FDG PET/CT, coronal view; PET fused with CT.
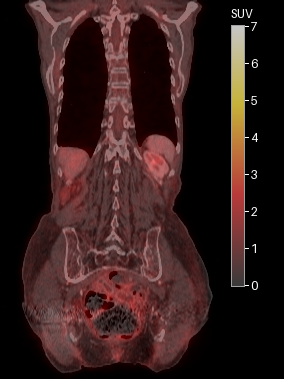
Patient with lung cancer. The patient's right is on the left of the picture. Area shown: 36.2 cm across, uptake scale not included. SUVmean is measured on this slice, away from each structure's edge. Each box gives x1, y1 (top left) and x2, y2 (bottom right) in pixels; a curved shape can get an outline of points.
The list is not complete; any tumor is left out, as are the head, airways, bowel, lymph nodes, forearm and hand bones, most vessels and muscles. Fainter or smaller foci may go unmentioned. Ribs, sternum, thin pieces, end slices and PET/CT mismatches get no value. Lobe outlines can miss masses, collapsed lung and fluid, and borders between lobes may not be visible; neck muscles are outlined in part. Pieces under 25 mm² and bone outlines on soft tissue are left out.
The plane lies in the back part of the trunk.
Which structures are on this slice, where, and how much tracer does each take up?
[{"structure": "left kidney", "location": "x1=143 y1=152 x2=166 y2=177", "uptake": "mean SUV 1.9"}, {"structure": "liver", "location": "x1=59 y1=148 x2=86 y2=177", "uptake": "mean SUV 1.5"}, {"structure": "lower lobe of the left lung", "location": "x1=128 y1=24 x2=175 y2=145", "uptake": "mean SUV 0.4"}, {"structure": "lower lobe of the right lung", "location": "x1=57 y1=43 x2=107 y2=155", "uptake": "mean SUV 0.4"}, {"structure": "upper lobe of the left lung", "location": "x1=133 y1=17 x2=154 y2=25"}, {"structure": "upper lobe of the right lung", "location": "x1=65 y1=19 x2=101 y2=65", "uptake": "mean SUV 0.4"}, {"structure": "spleen", "location": "x1=147 y1=135 x2=173 y2=160", "uptake": "mean SUV 1.3"}, {"structure": "left paraspinal muscles", "location": "x1=118 y1=163 x2=150 y2=239 and x1=118 y1=0 x2=131 y2=12", "uptake": "mean SUV 0.7"}, {"structure": "right paraspinal muscles", "location": "x1=79 y1=165 x2=111 y2=245 and x1=97 y1=0 x2=110 y2=14", "uptake": "mean SUV 0.6"}, {"structure": "left gluteus maximus", "location": "x1=156 y1=261 x2=192 y2=359", "uptake": "mean SUV 0.7"}, {"structure": "right gluteus maximus", "location": "x1=34 y1=263 x2=77 y2=361", "uptake": "mean SUV 0.6"}, {"structure": "left gluteus medius", "location": "x1=159 y1=236 x2=173 y2=277", "uptake": "mean SUV 0.6"}, {"structure": "right gluteus medius", "location": "x1=51 y1=235 x2=64 y2=275", "uptake": "mean SUV 0.6"}, {"structure": "left iliac bone", "location": "x1=143 y1=227 x2=160 y2=280", "uptake": "mean SUV 0.8"}, {"structure": "left ischium", "location": "x1=155 y1=328 x2=163 y2=340"}, {"structure": "right iliac bone", "location": "x1=62 y1=227 x2=80 y2=282", "uptake": "mean SUV 0.8"}, {"structure": "right ischium", "location": "x1=70 y1=334 x2=75 y2=340"}, {"structure": "sacrum", "location": "x1=81 y1=246 x2=142 y2=279", "uptake": "mean SUV 0.7"}, {"structure": "left scapula", "location": "outline 188,2 194,2 196,7 179,24 182,36 182,55 179,68 183,75 183,83 180,93 177,95 177,88 180,87 178,64 181,55 181,38 175,24 167,22 162,17 165,15 170,21 175,21 183,14", "uptake": "mean SUV 0.7"}, {"structure": "right scapula", "location": "outline 39,0 40,2 43,2 44,7 53,21 63,21 67,17 69,17 70,19 68,22 62,22 58,24 51,39 54,53 52,66 53,93 51,93 46,80 46,71 53,59 53,49 51,46 51,32 53,26 47,20 45,20 39,10 32,7 32,2 38,2", "uptake": "mean SUV 0.7"}, {"structure": "vertebrae (parts of 16 levels)", "location": "x1=112 y1=0 x2=115 y2=3 and x1=111 y1=6 x2=117 y2=14 and x1=117 y1=13 x2=129 y2=25 and x1=100 y1=15 x2=114 y2=25 and x1=120 y1=24 x2=124 y2=35 and x1=106 y1=26 x2=110 y2=35 and x1=118 y1=41 x2=124 y2=55 and x1=106 y1=43 x2=113 y2=55 and x1=108 y1=56 x2=127 y2=70 and x1=108 y1=71 x2=129 y2=83 and x1=108 y1=86 x2=129 y2=100 and x1=108 y1=101 x2=115 y2=112 and x1=122 y1=101 x2=128 y2=112 and x1=108 y1=116 x2=112 y2=128 and x1=123 y1=116 x2=128 y2=128 and x1=103 y1=131 x2=131 y2=158 and x1=104 y1=150 x2=108 y2=160 and x1=125 y1=152 x2=129 y2=164 and x1=113 y1=161 x2=119 y2=173 and x1=113 y1=180 x2=117 y2=190 and x1=112 y1=197 x2=117 y2=209 and x1=111 y1=214 x2=117 y2=228 and x1=106 y1=231 x2=122 y2=243", "uptake": "mean SUV 1.0"}, {"structure": "right ribs", "location": "x1=71 y1=11 x2=84 y2=25 and x1=93 y1=17 x2=100 y2=22 and x1=101 y1=28 x2=105 y2=35 and x1=64 y1=38 x2=69 y2=48 and x1=103 y1=38 x2=107 y2=48 and x1=60 y1=58 x2=64 y2=68 and x1=59 y1=75 x2=63 y2=85 and x1=59 y1=90 x2=63 y2=98 and x1=105 y1=101 x2=107 y2=106 and x1=57 y1=105 x2=60 y2=113 and x1=101 y1=120 x2=105 y2=125 and x1=54 y1=124 x2=56 y2=132 and x1=54 y1=143 x2=56 y2=153 and x1=92 y1=144 x2=99 y2=155 and x1=57 y1=167 x2=61 y2=175"}, {"structure": "left ribs", "location": "x1=147 y1=8 x2=154 y2=12 and x1=130 y1=15 x2=136 y2=18 and x1=160 y1=24 x2=168 y2=35 and x1=125 y1=26 x2=129 y2=33 and x1=123 y1=39 x2=127 y2=48 and x1=167 y1=41 x2=171 y2=50 and x1=169 y1=58 x2=173 y2=68 and x1=170 y1=75 x2=173 y2=85 and x1=170 y1=96 x2=173 y2=104 and x1=175 y1=116 x2=178 y2=127 and x1=129 y1=122 x2=133 y2=127 and x1=176 y1=143 x2=178 y2=151 and x1=134 y1=150 x2=141 y2=160 and x1=169 y1=171 x2=172 y2=175"}]